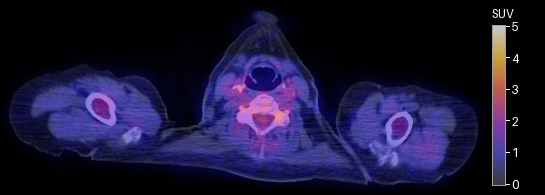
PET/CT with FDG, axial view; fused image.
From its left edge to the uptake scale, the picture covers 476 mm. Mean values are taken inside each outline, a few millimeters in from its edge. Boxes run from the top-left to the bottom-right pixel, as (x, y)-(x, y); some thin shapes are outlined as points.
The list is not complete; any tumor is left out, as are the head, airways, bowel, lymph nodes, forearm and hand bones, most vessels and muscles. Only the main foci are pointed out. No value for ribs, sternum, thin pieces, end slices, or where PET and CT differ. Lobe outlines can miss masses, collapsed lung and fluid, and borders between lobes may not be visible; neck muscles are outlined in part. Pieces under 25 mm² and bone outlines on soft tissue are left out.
The slice passes through the middle of the neck.
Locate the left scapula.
At (383, 152)-(396, 163).
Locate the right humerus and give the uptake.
At (85, 92)-(114, 124); SUVmean 1.7.
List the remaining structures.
Left humerus: (386, 111)-(412, 146); SUVmean 1.5
Cervical vertebrae (parts of two levels): (254, 94)-(272, 102) and (237, 100)-(289, 132)
Right scapula: (123, 129)-(138, 141)
Left deep back muscles (part): (270, 134)-(289, 155); SUVmean 1.4
Right deep back muscles (part): (228, 130)-(249, 149); SUVmean 1.2